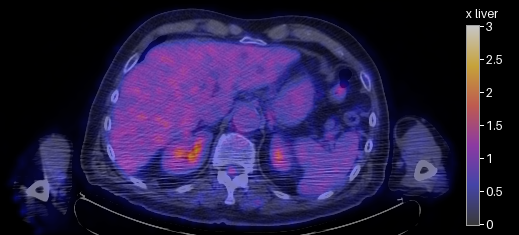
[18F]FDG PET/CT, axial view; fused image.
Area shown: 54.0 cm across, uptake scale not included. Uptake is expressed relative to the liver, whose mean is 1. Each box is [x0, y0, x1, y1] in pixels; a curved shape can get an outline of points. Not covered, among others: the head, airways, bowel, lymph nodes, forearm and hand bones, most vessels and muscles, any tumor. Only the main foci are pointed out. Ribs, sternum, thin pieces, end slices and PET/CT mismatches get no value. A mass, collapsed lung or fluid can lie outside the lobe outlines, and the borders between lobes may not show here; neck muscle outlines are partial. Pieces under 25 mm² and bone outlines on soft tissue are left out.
The slice passes through the abdomen.
[{"structure": "left adrenal", "location": "[268, 118, 277, 130]"}, {"structure": "right adrenal", "location": "[201, 122, 216, 126]"}, {"structure": "left kidney", "location": "[269, 134, 291, 171]", "uptake": "about 1.3 x liver"}, {"structure": "right kidney", "location": "[161, 131, 212, 174]", "uptake": "about 1.1 x liver"}, {"structure": "liver", "location": "[112, 38, 299, 172]", "uptake": "here 1.0 times the whole liver's mean"}, {"structure": "middle lobe of the right lung", "location": "[150, 37, 162, 45]"}, {"structure": "spleen", "location": "[295, 132, 358, 194]", "uptake": "about 0.8 x liver"}, {"structure": "stomach with its contents", "location": "[273, 75, 314, 126]", "uptake": "about 0.9 x liver"}, {"structure": "aorta", "location": "[233, 105, 259, 131]", "uptake": "about 0.8 x liver"}, {"structure": "IVC", "location": "[201, 105, 228, 122]", "uptake": "about 0.8 x liver"}, {"structure": "portal or splenic vein", "location": "[206, 81, 213, 91]"}, {"structure": "left paraspinal muscles", "location": "[237, 185, 289, 212]", "uptake": "about 0.5 x liver"}, {"structure": "right paraspinal muscles", "location": "[180, 182, 224, 206]", "uptake": "about 0.5 x liver"}, {"structure": "left humerus", "location": "[414, 160, 436, 180]", "uptake": "about 0.2 x liver"}, {"structure": "right humerus", "location": "[27, 179, 48, 199]", "uptake": "about 0.2 x liver"}, {"structure": "sternum", "location": "[242, 37, 250, 42]"}, {"structure": "vertebrae (parts of two levels)", "location": "[214, 133, 254, 188] and [219, 175, 243, 204]", "uptake": "about 0.7 x liver"}, {"structure": "right ribs", "location": "[124, 54, 137, 72] and [111, 90, 117, 102] and [105, 117, 109, 129] and [107, 145, 113, 159] and [130, 177, 145, 187] and [175, 185, 191, 192]"}, {"structure": "left ribs", "location": "[360, 73, 370, 90] and [370, 113, 375, 126] and [365, 140, 371, 151] and [350, 165, 359, 179] and [319, 192, 332, 199] and [274, 192, 289, 198]"}]